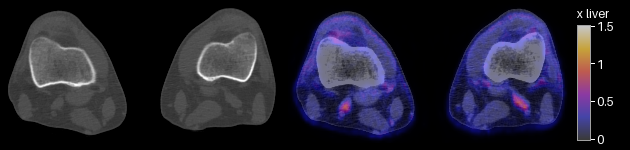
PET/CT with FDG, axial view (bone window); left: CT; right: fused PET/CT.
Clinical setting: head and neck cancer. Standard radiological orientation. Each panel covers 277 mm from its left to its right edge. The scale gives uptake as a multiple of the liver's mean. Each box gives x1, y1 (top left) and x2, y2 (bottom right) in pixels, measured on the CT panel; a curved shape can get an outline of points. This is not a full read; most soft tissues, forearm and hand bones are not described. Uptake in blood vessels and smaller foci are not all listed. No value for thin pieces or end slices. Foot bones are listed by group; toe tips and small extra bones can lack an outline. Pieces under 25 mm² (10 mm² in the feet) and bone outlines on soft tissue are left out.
Knee region.
Left femur x1=195 y1=32 x2=257 y2=82: mean uptake 0.1 times the liver's. Right femur, x1=28 y1=36 x2=97 y2=88, mean uptake 0.1 times the liver's.